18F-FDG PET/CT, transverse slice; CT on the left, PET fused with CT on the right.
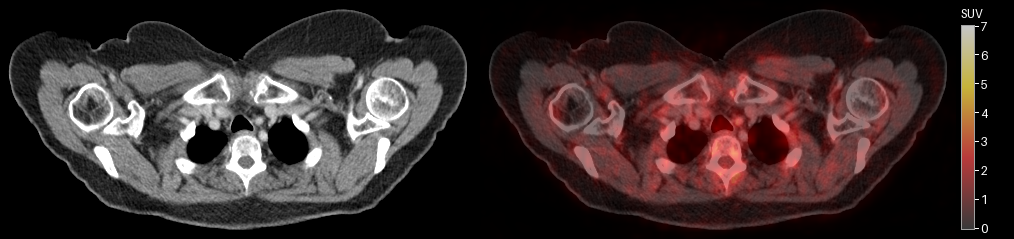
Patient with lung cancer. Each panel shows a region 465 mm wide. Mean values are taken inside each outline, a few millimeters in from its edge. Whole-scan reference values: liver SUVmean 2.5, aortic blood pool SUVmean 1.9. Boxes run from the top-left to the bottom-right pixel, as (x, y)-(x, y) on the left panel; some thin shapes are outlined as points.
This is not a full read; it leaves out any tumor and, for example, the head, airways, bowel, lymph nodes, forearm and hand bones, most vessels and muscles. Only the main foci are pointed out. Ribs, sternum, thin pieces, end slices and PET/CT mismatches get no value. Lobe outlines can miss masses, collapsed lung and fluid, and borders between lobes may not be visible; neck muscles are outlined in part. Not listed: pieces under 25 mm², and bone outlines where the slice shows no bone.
The slice passes through the thoracic inlet.
Upper lobe of the left lung, (269, 120)-(307, 163), mean SUV 0.8, well below the liver. Upper lobe of the right lung at (188, 127)-(225, 162). Left paraspinal muscles, (251, 172)-(280, 194), mean SUV 1.4. The right paraspinal muscles are at (209, 170)-(242, 194), mean SUV 1.4. Left clavicle, (253, 77)-(298, 102), mean SUV 1.2. Right clavicle, (183, 75)-(229, 104), mean SUV 1.4. The left humerus is at (366, 77)-(408, 121), mean SUV 0.6. The right humerus is at (69, 83)-(113, 131), mean SUV 0.6. The left scapula is at (347, 112)-(390, 138) and (375, 138)-(390, 172), mean SUV 0.8. Right scapula (102, 103)-(142, 137) and (93, 147)-(117, 176): mean SUV 0.8. Vertebra (226, 136)-(265, 186): mean SUV 2.4. Right ribs at (181, 123)-(194, 140) and (177, 160)-(195, 172). Left ribs: (292, 115)-(308, 133) and (304, 149)-(320, 166).